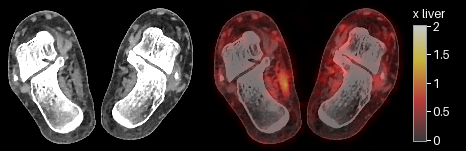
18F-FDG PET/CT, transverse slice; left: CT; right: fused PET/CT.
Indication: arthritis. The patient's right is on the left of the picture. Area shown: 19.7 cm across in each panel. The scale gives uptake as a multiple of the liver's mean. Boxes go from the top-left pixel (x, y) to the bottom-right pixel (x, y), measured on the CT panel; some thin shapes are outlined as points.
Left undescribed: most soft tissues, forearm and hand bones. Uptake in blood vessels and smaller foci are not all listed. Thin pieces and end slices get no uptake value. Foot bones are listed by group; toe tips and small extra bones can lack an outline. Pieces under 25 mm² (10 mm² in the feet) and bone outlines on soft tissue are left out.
The slice passes through the ankles or feet.
Anatomy and uptake:
- Left fibula: (173, 70) to (180, 82)
- Right fibula: (13, 75) to (20, 82)
- Left tarsal bones: (113, 27) to (178, 128); mean uptake 0.1 times the liver's
- Right tarsal bones: (17, 32) to (82, 132); mean uptake 0.1 times the liver's